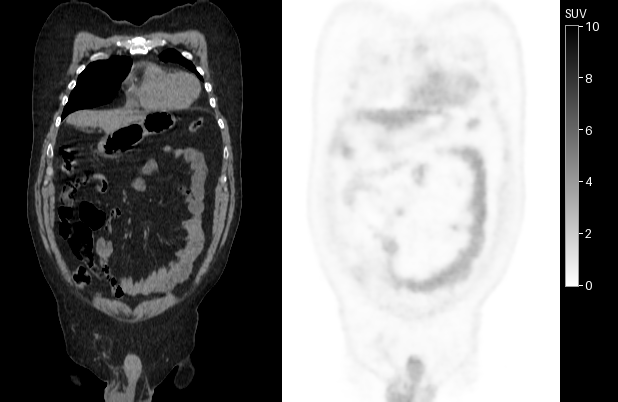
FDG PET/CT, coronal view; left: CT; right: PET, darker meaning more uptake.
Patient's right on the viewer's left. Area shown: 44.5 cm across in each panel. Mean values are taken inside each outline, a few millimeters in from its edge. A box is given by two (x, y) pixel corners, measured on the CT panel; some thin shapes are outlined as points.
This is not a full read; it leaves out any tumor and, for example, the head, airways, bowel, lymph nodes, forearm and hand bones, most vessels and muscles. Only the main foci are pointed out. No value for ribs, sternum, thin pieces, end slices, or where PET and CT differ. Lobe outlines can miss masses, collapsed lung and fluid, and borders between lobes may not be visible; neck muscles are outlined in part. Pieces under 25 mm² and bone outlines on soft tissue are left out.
The plane lies in the front part of the trunk.
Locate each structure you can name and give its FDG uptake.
The liver is at (65, 109)-(145, 134), SUVmean 2.4. Right middle lobe (62, 75)-(123, 118): SUVmean 0.5. Left upper lobe: outline (166, 49) (174, 49) (187, 58) (203, 80) (189, 67) (175, 60) (161, 59) (159, 54). The right upper lobe is at (79, 56)-(129, 76), SUVmean 0.5. The stomach is at (98, 112)-(175, 155), SUVmean 0.7. Myocardium, (163, 72)-(199, 108), SUVmean 1.6. Left ventricle, (174, 79)-(193, 101), SUVmean 1.6. Right ventricle, (127, 65)-(179, 110), SUVmean 2.0. Sternum: (127, 37)-(149, 53). Right ribs: (91, 54)-(102, 60) and (76, 65)-(84, 74) and (68, 81)-(74, 89) and (62, 97)-(66, 104) and (55, 118)-(59, 125) and (47, 144)-(51, 155). Left ribs: (182, 53)-(190, 59) and (196, 67)-(203, 74) and (205, 84)-(210, 92) and (210, 98)-(214, 106) and (218, 119)-(223, 127) and (224, 147)-(227, 157).